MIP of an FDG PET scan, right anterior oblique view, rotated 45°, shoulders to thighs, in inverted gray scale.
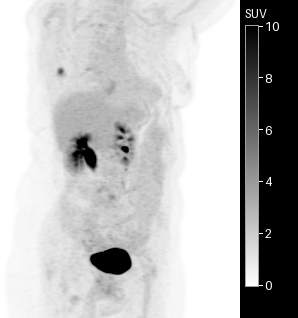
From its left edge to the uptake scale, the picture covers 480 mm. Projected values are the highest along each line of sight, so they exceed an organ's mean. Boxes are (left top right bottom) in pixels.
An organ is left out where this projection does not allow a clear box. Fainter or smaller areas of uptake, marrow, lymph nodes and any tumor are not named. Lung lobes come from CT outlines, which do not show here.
Liver, (53 89 147 165), projected value about SUV 2.9. Left kidney, (110 117 141 176), peak above SUV 10, the top of the scale. Right kidney, (62 131 103 186), peak above SUV 10, the top of the scale. Urinary bladder, (88 245 133 276), peak above SUV 10, the top of the scale.
Focal uptake in the chest, right of the midline, at (56 67 65 76): peak SUV 6.8 in this picture.
There is also increased uptake at (109 143 118 149) on this projection (peak SUV 5.0 in this picture).